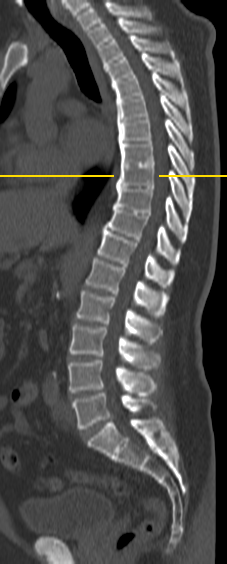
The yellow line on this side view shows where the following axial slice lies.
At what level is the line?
The line crosses the T9 vertebral body.
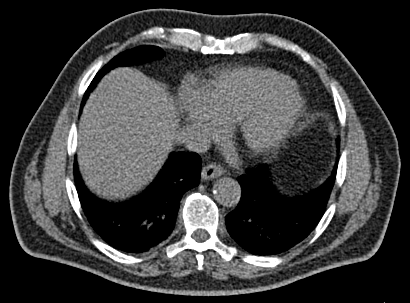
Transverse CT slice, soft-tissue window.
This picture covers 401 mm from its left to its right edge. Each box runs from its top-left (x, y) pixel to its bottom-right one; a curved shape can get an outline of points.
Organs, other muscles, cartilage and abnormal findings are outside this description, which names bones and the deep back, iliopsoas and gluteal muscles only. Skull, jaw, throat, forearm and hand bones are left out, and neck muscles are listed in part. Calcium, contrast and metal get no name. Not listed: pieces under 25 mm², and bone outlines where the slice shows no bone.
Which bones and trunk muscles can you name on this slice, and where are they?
Part of T8 at (197, 254) to (202, 265). T9 vertebra: (167, 194) to (231, 259). The left 6th rib is at (332, 87) to (344, 125). Left 7th rib at (336, 152) to (345, 185). Left 8th rib: (309, 206) to (333, 243). The left 9th rib is at (243, 255) to (278, 265) and (230, 247) to (236, 254). The right 6th rib is at (78, 63) to (101, 94). The right 7th rib is at (68, 126) to (76, 154). Right 8th rib: (68, 180) to (81, 217). The right 9th rib is at outline (97, 241) (120, 254) (142, 260) (138, 262) (122, 262) (114, 259) (98, 248) (95, 243). Sternum: (201, 38) to (234, 53). Left deep back muscles: (205, 252) to (247, 276). The right deep back muscles are at (152, 252) to (194, 271).